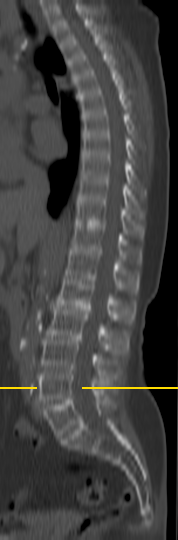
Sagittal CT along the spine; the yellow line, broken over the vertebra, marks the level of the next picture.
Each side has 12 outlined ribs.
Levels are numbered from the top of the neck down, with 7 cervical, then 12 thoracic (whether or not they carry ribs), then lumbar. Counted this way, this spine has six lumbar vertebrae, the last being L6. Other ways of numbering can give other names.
The slice is at L5.
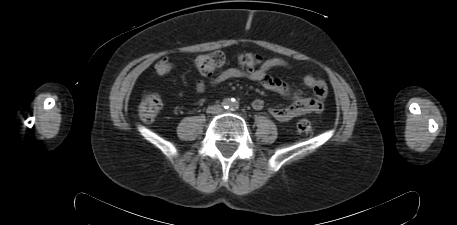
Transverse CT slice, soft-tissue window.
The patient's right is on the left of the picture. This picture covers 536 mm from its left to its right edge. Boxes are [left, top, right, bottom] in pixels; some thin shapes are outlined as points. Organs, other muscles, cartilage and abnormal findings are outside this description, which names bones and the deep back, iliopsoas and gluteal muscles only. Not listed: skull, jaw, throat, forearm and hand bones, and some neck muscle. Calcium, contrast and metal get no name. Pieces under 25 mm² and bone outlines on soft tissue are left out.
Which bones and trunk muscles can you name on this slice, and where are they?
The L5 vertebra is at outline 226,114 243,120 248,138 259,152 251,151 247,159 239,156 233,159 224,179 218,156 201,153 197,145 202,144 213,119. Left ilium at outline 328,132 331,135 323,143 291,157 276,170 270,164 270,159 278,150. The right ilium is at outline 143,128 173,147 169,156 142,134. The left deep back muscles are at [231, 160, 269, 193]. Right deep back muscles at [175, 154, 220, 191]. Left psoas at [255, 117, 275, 142]. Right psoas at [178, 116, 204, 140].